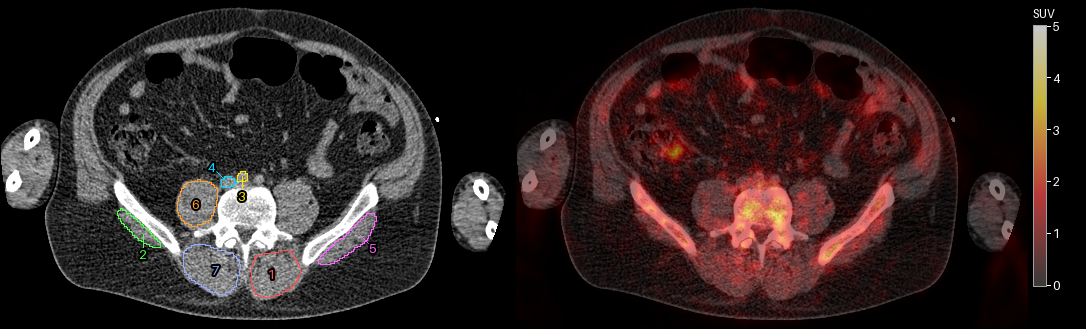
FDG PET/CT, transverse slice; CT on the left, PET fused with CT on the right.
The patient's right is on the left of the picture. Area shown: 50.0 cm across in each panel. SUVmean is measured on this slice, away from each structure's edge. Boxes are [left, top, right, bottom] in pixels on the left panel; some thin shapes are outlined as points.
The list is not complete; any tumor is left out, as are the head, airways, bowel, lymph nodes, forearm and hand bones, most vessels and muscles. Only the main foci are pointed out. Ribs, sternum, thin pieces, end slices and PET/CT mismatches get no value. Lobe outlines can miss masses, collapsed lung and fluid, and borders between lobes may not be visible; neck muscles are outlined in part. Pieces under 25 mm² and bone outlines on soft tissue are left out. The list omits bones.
Level of the iliac crests.
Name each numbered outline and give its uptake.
1: left deep back muscles, SUVmean 0.8
2: right gluteus medius, SUVmean 0.8
3: right common iliac artery
4: right common iliac vein
5: left gluteus medius, SUVmean 0.9
6: right psoas, SUVmean 0.7
7: right deep back muscles, SUVmean 1.0
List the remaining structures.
Left common iliac artery: [254, 175, 263, 184]
Left common iliac vein: [238, 181, 250, 186]
Left psoas: [275, 182, 314, 231]; SUVmean 0.9